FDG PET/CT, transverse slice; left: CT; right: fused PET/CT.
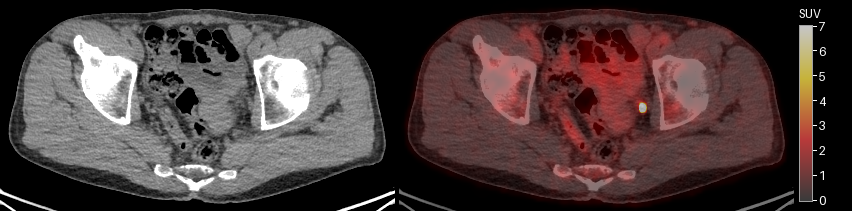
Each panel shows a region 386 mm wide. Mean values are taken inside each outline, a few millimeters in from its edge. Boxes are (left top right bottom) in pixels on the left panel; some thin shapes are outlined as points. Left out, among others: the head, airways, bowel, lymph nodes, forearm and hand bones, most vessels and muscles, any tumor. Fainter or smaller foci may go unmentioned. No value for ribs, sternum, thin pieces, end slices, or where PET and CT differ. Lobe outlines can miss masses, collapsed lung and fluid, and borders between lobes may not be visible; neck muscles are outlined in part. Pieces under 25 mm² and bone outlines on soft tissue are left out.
The slice passes through the pelvis.
| Structure | Location | Uptake |
|---|---|---|
| left external iliac or femoral artery | (260 32 272 42) | - |
| right external iliac or femoral artery | (122 29 132 39) | - |
| left external iliac or femoral vein | (247 39 261 56) | - |
| right external iliac or femoral vein | (131 39 142 59) | - |
| left gluteus maximus | (238 126 370 188) | SUVmean about 0.6 |
| right gluteus maximus | (26 119 153 184) | SUVmean about 0.5 |
| left gluteus medius | (313 72 367 134) | SUVmean about 0.7 |
| right gluteus medius | (24 62 74 128) | SUVmean about 0.6 |
| left gluteus minimus | outline 333,61 340,67 336,93 314,121 303,122 304,115 321,92 327,69 | SUVmean about 0.6 |
| right gluteus minimus | outline 56,52 63,57 71,80 97,115 77,107 57,89 53,70 | SUVmean about 0.7 |
| left iliopsoas | (265 30 320 56) | SUVmean about 0.7 |
| right iliopsoas | (64 22 130 57) | SUVmean about 0.6 |
| left ilium and acetabulum | (254 55 308 129) | SUVmean about 1.1 |
| right ilium and acetabulum | (74 36 136 124) | SUVmean about 1.3 |
| sacrum | (154 165 214 189) and (218 170 235 178) | SUVmean about 1.2 |
| left femur | (283 75 306 94) | - |
There is also increased uptake at (240 102 247 112) (peak over SUV 7, where the scale ends), outside the named organs.